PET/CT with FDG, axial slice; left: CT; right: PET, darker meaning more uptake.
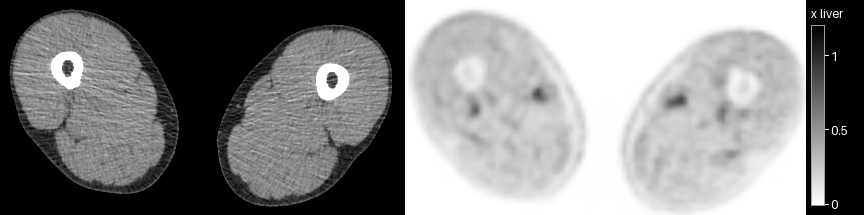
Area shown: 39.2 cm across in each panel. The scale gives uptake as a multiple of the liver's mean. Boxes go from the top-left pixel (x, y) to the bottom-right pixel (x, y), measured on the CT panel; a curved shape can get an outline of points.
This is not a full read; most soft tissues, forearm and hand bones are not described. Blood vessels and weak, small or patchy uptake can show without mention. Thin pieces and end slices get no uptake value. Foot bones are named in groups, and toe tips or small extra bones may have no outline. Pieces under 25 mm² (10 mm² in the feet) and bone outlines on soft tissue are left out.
Thigh level.
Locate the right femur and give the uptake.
At (51, 51) to (82, 89); mean uptake 0.1 times the liver's.
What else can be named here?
Left femur: (316, 63) to (348, 100); mean uptake 0.1 times the liver's